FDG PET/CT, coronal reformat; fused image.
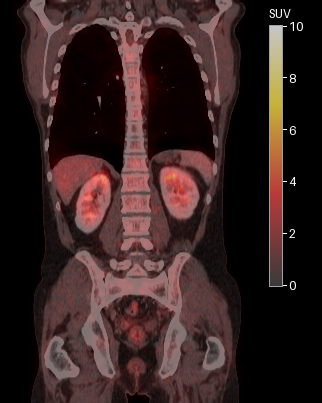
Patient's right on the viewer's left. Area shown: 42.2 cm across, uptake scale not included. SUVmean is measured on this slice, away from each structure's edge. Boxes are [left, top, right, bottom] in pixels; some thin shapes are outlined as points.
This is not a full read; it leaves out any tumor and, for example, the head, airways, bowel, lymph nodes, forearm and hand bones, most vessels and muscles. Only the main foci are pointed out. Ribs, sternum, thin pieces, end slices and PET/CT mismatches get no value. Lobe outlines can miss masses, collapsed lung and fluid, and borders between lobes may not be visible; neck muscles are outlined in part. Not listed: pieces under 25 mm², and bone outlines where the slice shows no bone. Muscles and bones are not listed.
The plane lies in the back part of the trunk.
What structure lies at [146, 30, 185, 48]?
Upper lobe of the left lung, mean SUV 0.5.
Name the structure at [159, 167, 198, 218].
Left kidney, mean SUV 2.6.
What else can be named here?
Lower lobe of the right lung: [49, 43, 123, 171]; mean SUV 0.3
Right kidney: [75, 174, 109, 231]; mean SUV 2.6
Lower lobe of the left lung: [142, 43, 213, 158]; mean SUV 0.3
Liver: [53, 156, 101, 203]; mean SUV 2.0
Upper lobe of the right lung: [71, 24, 118, 59]; mean SUV 0.4
Stomach with its contents: [155, 152, 175, 162]
Spleen: [173, 150, 211, 183]; mean SUV 1.6
On PET there is increased uptake at [166, 172, 176, 179] and [178, 186, 180, 188], in or next to the left kidney (highest among them: SUV up to 4.9 here). Increased uptake in or close to the right kidney lies at [89, 212, 92, 216] and [99, 174, 105, 183]; brightest of these: SUV up to 4.5 here.